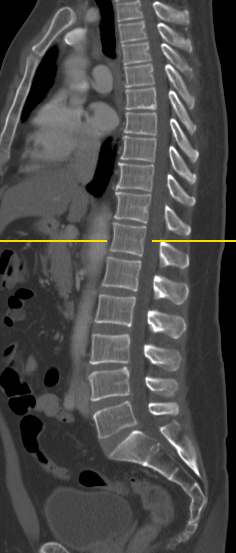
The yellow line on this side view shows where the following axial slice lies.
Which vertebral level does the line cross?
The slice is at T12.
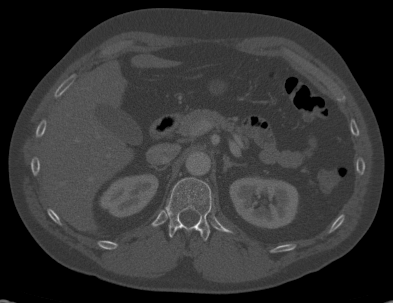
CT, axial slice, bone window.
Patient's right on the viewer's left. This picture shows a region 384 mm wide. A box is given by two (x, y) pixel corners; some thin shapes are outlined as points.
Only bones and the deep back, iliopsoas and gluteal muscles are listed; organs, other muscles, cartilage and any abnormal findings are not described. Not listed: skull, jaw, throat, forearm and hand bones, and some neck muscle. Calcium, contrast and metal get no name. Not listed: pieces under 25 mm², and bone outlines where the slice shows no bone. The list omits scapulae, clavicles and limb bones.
| Structure | Location |
|---|---|
| T12 vertebra | (166, 178)-(211, 240) |
| left 8th rib | (351, 119)-(357, 135) |
| left 9th rib | (357, 158)-(363, 174) |
| left 10th rib | (329, 215)-(343, 232) |
| left 11th rib | (270, 244)-(296, 251) |
| left 12th rib | (210, 215)-(231, 232) |
| right 7th rib | (55, 75)-(74, 95) |
| right 8th rib | (37, 119)-(45, 135) |
| right 9th rib | (30, 156)-(39, 174) |
| right 10th rib | (47, 209)-(60, 225) |
| right 11th rib | (98, 241)-(116, 249) |
| right 12th rib | (152, 210)-(167, 226) |
| left deep back muscles | (194, 235)-(266, 278) |
| right deep back muscles | (106, 232)-(182, 272) |